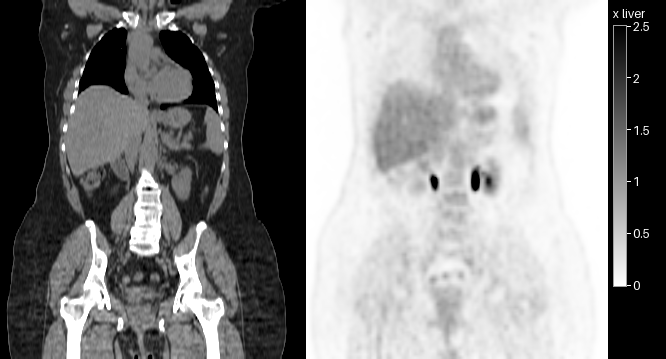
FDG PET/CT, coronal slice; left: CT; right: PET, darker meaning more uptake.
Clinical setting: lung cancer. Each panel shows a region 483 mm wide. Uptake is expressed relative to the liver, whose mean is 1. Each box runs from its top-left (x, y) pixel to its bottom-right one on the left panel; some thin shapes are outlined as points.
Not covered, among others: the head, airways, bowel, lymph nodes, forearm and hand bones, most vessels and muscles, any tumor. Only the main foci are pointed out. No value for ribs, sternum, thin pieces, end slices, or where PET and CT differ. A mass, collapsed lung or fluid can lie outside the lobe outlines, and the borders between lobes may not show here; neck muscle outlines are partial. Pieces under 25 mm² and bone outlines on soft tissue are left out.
The plane lies in the middle of the trunk.
On this slice:
- Urinary bladder: (147, 290) to (153, 296)
- Left kidney: (171, 165) to (191, 199); mean uptake 1.5 times the liver's
- Liver: (66, 87) to (149, 177); mean uptake on this slice 1.0 times the whole liver's mean
- Left lower lobe: (184, 94) to (217, 111) and (161, 106) to (164, 108)
- Right lower lobe: (108, 84) to (127, 93) and (79, 84) to (89, 90)
- Right middle lobe: (79, 62) to (124, 86); mean uptake 0.3 times the liver's
- Left upper lobe: (160, 31) to (213, 96); mean uptake 0.2 times the liver's
- Right upper lobe: (86, 28) to (125, 65); mean uptake 0.3 times the liver's
- Pancreas: (164, 131) to (179, 149) and (184, 134) to (191, 139)
- Spleen: (202, 109) to (223, 155) and (183, 140) to (190, 149); mean uptake 0.6 times the liver's
- Stomach: (155, 106) to (190, 127); mean uptake 0.8 times the liver's
- Myocardium: outline (170, 66) (179, 66) (180, 69) (185, 69) (191, 78) (191, 93) (187, 99) (182, 99) (181, 102) (160, 102) (157, 99) (157, 97) (165, 97) (166, 100) (171, 100) (172, 97) (181, 97) (185, 93) (186, 81) (184, 75) (180, 74) (179, 71) (166, 71)
- Left atrium: (147, 72) to (163, 93)
- Right atrium: (124, 66) to (145, 96); mean uptake 0.6 times the liver's
- Left ventricle: (158, 72) to (185, 99); mean uptake 0.7 times the liver's
- Aorta: (129, 31) to (152, 71) and (142, 137) to (157, 168); mean uptake 0.8 times the liver's
- Inferior vena cava: (125, 131) to (141, 171) and (134, 97) to (147, 111); mean uptake 0.8 times the liver's
- Portal and splenic vein: (162, 134) to (165, 139)
- Pulmonary artery: (149, 50) to (160, 61)
- Left gluteus medius: (200, 231) to (234, 296); mean uptake 0.3 times the liver's
- Right gluteus medius: (49, 225) to (87, 305); mean uptake 0.3 times the liver's
- Left gluteus minimus: outline (197, 256) (202, 259) (205, 277) (214, 290) (214, 296) (209, 296) (209, 293) (202, 286) (196, 271) (195, 262)
- Right gluteus minimus: outline (86, 253) (89, 253) (90, 256) (88, 274) (80, 289) (76, 289) (72, 296) (66, 296) (67, 290) (70, 290) (77, 280); mean uptake 0.4 times the liver's
- Left psoas: (161, 187) to (180, 239); mean uptake 0.2 times the liver's
- Left iliacus: (178, 234) to (193, 252)
- Right psoas: (111, 190) to (133, 236); mean uptake 0.3 times the liver's
- Right iliacus: (97, 231) to (108, 252)
- Left ilium and acetabulum: outline (200, 222) (204, 222) (205, 230) (202, 231) (199, 237) (198, 246) (194, 253) (194, 267) (201, 289) (200, 292) (188, 292) (187, 296) (180, 300) (182, 308) (177, 308) (176, 311) (173, 311) (174, 300) (181, 283) (177, 259) (194, 249) (197, 236) (196, 228); mean uptake 0.4 times the liver's
- Left inferior pubic (ischiopubic) ramus: (158, 318) to (164, 330)
- Right ilium and acetabulum: (84, 222) to (109, 308); mean uptake 0.5 times the liver's
- Right inferior pubic (ischiopubic) ramus: (117, 318) to (123, 330)
- Sacrum: (131, 247) to (157, 255)
- Left clavicle: (156, 12) to (172, 27); mean uptake 0.4 times the liver's
- Right clavicle: (124, 12) to (137, 27); mean uptake 0.5 times the liver's
- Left femur: (183, 290) to (223, 358); mean uptake 0.3 times the liver's
- Right femur: (61, 287) to (101, 358); mean uptake 0.5 times the liver's
- Vertebrae (parts of four levels): (137, 172) to (156, 186) and (136, 187) to (161, 208) and (135, 206) to (160, 227) and (130, 225) to (159, 246); mean uptake 0.7 times the liver's
- Right ribs: (117, 22) to (120, 27) and (98, 34) to (101, 40) and (86, 53) to (89, 58) and (80, 66) to (83, 74) and (75, 81) to (78, 86) and (73, 91) to (77, 99) and (71, 106) to (73, 111) and (63, 125) to (66, 130) and (62, 144) to (64, 149)
- Left ribs: (171, 25) to (176, 30) and (189, 37) to (193, 43) and (203, 53) to (206, 61) and (209, 69) to (212, 74) and (214, 81) to (217, 86) and (216, 94) to (219, 99) and (218, 106) to (222, 115) and (221, 122) to (223, 130) and (224, 140) to (227, 149) and (222, 165) to (224, 171)
Increased uptake in or close to the left kidney lies at (166, 169) to (173, 189) and (181, 178) to (184, 183); highest among them: peak above 2.5 times the liver's mean, the top of the scale.
There is increased uptake at (125, 175) to (130, 189) (peak above 2.5 times the liver's mean, the top of the scale).